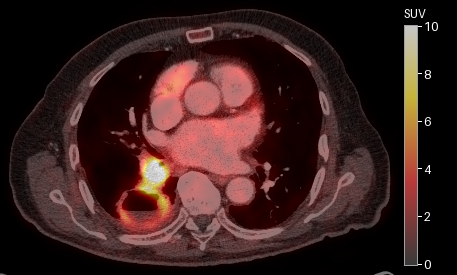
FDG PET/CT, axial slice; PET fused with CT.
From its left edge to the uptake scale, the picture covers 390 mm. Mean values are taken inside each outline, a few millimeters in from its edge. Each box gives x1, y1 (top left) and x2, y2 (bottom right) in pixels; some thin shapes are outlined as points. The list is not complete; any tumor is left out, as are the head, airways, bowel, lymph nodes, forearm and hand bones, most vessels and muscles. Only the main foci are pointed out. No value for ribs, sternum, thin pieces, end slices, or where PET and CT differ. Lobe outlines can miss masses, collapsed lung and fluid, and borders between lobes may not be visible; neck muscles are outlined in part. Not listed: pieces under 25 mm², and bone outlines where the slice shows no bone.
Chest.
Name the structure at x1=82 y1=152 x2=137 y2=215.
Right lower lobe, SUVmean 0.6.
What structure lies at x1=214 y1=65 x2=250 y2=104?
Main pulmonary artery, SUVmean 2.2.
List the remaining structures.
Left deep back muscles: x1=210 y1=236 x2=246 y2=250; SUVmean 0.8
Aorta: x1=185 y1=82 x2=219 y2=113 and x1=227 y1=177 x2=253 y2=204; SUVmean 2.3
Left atrium: x1=173 y1=120 x2=247 y2=167; SUVmean 2.6
Right atrium: x1=151 y1=66 x2=186 y2=116; SUVmean 3.4
Right middle lobe: x1=77 y1=54 x2=164 y2=162; SUVmean 0.7
Left lower lobe: x1=230 y1=142 x2=316 y2=228; SUVmean 0.8
Vertebrae (parts of two levels): x1=177 y1=172 x2=198 y2=188 and x1=179 y1=174 x2=219 y2=207 and x1=185 y1=217 x2=198 y2=228 and x1=207 y1=219 x2=219 y2=228 and x1=193 y1=229 x2=216 y2=244 and x1=171 y1=234 x2=181 y2=241
Right deep back muscles: x1=164 y1=237 x2=196 y2=251; SUVmean 1.0
Right upper lobe: x1=145 y1=51 x2=167 y2=58
Right scapula: outline 56,189 60,191 70,207 75,220 90,231 100,232 105,238 89,233 79,226 72,219 65,205 52,200 50,193
Sternum: x1=186 y1=27 x2=213 y2=42
Left scapula: outline 348,172 353,175 351,182 338,190 334,200 327,208 304,222 308,215 320,211 332,200 339,180
Left upper lobe: x1=204 y1=35 x2=320 y2=162; SUVmean 0.6
Right ribs: x1=91 y1=63 x2=113 y2=84 and x1=71 y1=103 x2=81 y2=124 and x1=70 y1=145 x2=78 y2=168 and x1=79 y1=180 x2=93 y2=211 and outline 181,211 185,213 184,223 164,241 133,244 119,238 122,234 145,236 158,232 172,224
Left ribs: x1=285 y1=45 x2=309 y2=64 and x1=319 y1=91 x2=329 y2=113 and x1=319 y1=134 x2=327 y2=159 and x1=310 y1=166 x2=324 y2=204 and outline 221,210 231,223 242,229 263,231 281,226 283,230 264,238 244,238 222,225 219,220
Increased uptake in the chest, right of the midline covers x1=135 y1=153 x2=173 y2=228 (peak above SUV 10, the top of the scale). A focus of increased uptake lies in the chest, right of the midline, at x1=118 y1=204 x2=135 y2=226; peak SUV 5.2 in this picture. A focus of increased uptake lies in the chest, left of the midline, at x1=249 y1=99 x2=259 y2=114; peak SUV 3.6 in this picture.